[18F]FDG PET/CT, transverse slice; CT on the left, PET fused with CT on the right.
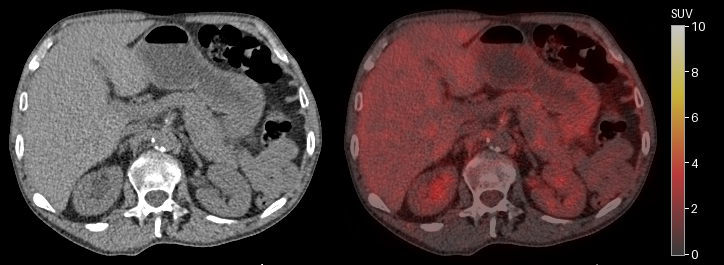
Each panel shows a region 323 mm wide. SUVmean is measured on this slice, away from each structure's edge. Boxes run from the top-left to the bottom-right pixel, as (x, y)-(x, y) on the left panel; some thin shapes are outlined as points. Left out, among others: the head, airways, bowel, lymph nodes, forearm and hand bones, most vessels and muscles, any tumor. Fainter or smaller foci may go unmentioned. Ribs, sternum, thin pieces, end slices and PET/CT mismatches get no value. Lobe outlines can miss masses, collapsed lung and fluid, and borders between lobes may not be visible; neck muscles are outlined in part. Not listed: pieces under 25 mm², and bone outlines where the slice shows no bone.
Abdomen.
The left adrenal gland is at (189, 147)-(196, 155). Right adrenal gland: (120, 143)-(125, 151). The left kidney is at (197, 164)-(249, 215), SUVmean 1.9. Right kidney, (73, 166)-(122, 214), SUVmean 2.1. Liver, (24, 22)-(151, 209), SUVmean 1.8. The pancreas is at outline (173, 92) (192, 92) (199, 96) (211, 113) (214, 145) (232, 162) (210, 157) (203, 151) (190, 132) (183, 106) (163, 109) (158, 105) (158, 99), SUVmean 1.7. Stomach (135, 24)-(263, 137): SUVmean 1.3. Aorta, (152, 127)-(176, 148), SUVmean 1.1. Inferior vena cava at (123, 124)-(142, 134). Portal and splenic vein at (109, 101)-(162, 114). Left deep back muscles, (164, 215)-(223, 239), SUVmean 0.5. Right deep back muscles (96, 221)-(152, 245): SUVmean 0.5. Left psoas: (180, 181)-(186, 195). Right psoas: (124, 186)-(132, 202). Vertebrae (parts of two levels), (126, 159)-(185, 220) and (155, 220)-(160, 235), SUVmean 1.1. The right ribs are at (30, 63)-(36, 68) and (20, 92)-(26, 109) and (16, 135)-(22, 157) and (33, 193)-(54, 211) and (86, 224)-(106, 229). Left ribs: (300, 87)-(308, 106) and (307, 132)-(314, 152) and (261, 198)-(285, 215) and (207, 216)-(232, 223).